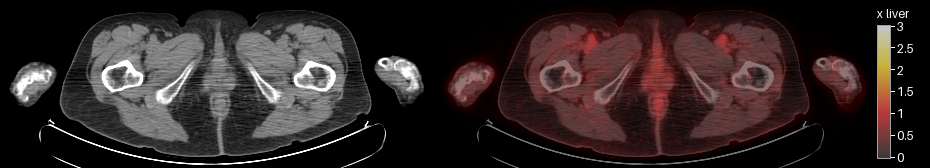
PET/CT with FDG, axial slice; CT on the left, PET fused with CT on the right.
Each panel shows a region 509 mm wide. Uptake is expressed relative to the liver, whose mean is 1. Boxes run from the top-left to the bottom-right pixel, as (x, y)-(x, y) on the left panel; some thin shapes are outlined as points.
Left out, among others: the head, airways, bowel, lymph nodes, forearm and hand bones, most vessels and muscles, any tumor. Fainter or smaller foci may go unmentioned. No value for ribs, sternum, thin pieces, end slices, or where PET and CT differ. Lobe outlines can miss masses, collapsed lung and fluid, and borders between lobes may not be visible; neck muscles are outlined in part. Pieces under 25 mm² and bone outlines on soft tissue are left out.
Pelvis.
[{"structure": "left gluteus maximus", "location": "(256, 99)-(333, 137)", "uptake": "mean uptake 0.3 times the liver's"}, {"structure": "right gluteus maximus", "location": "(111, 98)-(185, 139)", "uptake": "mean uptake 0.3 times the liver's"}, {"structure": "right iliopsoas", "location": "(131, 55)-(136, 61)"}, {"structure": "left inferior pubic (ischiopubic) ramus and ischium", "location": "outline (249, 65) (266, 83) (281, 93) (277, 102) (270, 102) (263, 94) (248, 68)"}, {"structure": "right inferior pubic (ischiopubic) ramus and ischium", "location": "outline (190, 64) (192, 67) (177, 93) (168, 103) (158, 102) (156, 92) (175, 81)", "uptake": "mean uptake 0.2 times the liver's"}, {"structure": "left femur", "location": "(294, 61)-(336, 91)", "uptake": "mean uptake 0.2 times the liver's"}, {"structure": "right femur", "location": "(101, 60)-(142, 91)", "uptake": "mean uptake 0.2 times the liver's"}]